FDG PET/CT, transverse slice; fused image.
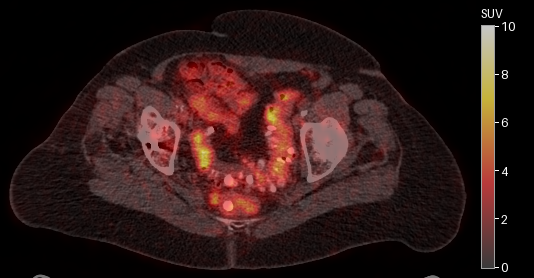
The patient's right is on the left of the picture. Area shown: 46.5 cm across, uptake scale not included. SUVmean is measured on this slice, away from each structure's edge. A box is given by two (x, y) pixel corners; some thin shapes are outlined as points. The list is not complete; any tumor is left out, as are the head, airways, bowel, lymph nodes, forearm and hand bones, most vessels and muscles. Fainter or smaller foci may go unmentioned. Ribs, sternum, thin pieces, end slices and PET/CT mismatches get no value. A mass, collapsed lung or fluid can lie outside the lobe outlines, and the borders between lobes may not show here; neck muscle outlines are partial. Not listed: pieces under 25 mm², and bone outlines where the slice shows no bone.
Pelvic level.
Left external iliac or femoral artery: (299, 103)-(307, 114). Right external iliac or femoral artery: (176, 98)-(184, 109). Left external iliac or femoral vein: (292, 113)-(301, 128). Right external iliac or femoral vein at (179, 109)-(189, 122). Left gluteus maximus outline (378, 170) (391, 170) (394, 175) (394, 188) (388, 196) (336, 206) (280, 233) (269, 236) (258, 233) (259, 224) (275, 213) (289, 209) (327, 187): SUVmean 0.7. Right gluteus maximus, outline (102, 164) (155, 184) (188, 207) (204, 213) (214, 221) (214, 233) (193, 233) (143, 209) (102, 196) (95, 186) (96, 172), SUVmean 0.7. Left gluteus medius (358, 130)-(388, 174): SUVmean 0.8. Right gluteus medius, (101, 144)-(150, 179) and (91, 106)-(110, 137), SUVmean 0.8. The left gluteus minimus is at outline (361, 120) (368, 121) (371, 127) (368, 142) (357, 162) (341, 169) (342, 160) (358, 136), SUVmean 0.7. Right gluteus minimus: (121, 113)-(127, 132) and (131, 147)-(144, 160). Left iliopsoas (308, 92)-(349, 119): SUVmean 1.1. The right iliopsoas is at (136, 87)-(175, 120), SUVmean 1.0. The left ilium and acetabulum are at (301, 117)-(348, 182), SUVmean 1.2. The right hip bone is at (138, 106)-(180, 174), SUVmean 2.0. The sacrum is at (219, 218)-(254, 228).
There is increased uptake outside the named organs at (266, 106)-(291, 158), (193, 132)-(210, 169), (272, 157)-(285, 177), (227, 199)-(253, 211), (193, 96)-(205, 111) and (211, 192)-(218, 204) (highest among them: peak SUV 8.1 in this picture).